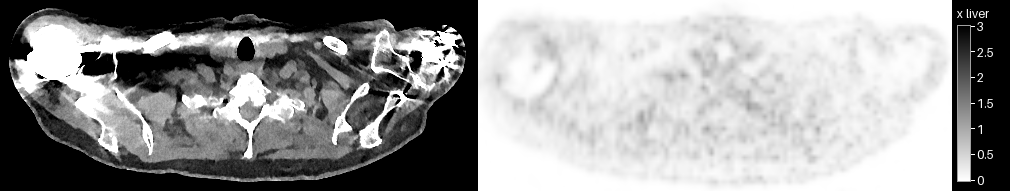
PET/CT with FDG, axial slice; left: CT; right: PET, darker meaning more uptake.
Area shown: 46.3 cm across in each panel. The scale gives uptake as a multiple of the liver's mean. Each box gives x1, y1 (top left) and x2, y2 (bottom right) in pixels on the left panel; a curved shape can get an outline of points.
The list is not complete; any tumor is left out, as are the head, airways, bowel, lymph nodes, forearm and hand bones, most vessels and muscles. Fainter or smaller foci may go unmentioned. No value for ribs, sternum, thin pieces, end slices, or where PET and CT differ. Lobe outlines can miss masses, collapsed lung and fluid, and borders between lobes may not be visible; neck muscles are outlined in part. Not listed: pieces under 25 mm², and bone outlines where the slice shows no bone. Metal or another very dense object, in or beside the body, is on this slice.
Level of the thoracic inlet.
The left thyroid lobe is at x1=262 y1=48 x2=266 y2=56. Right thyroid lobe: x1=224 y1=42 x2=230 y2=52. The left deep back muscles are at x1=256 y1=120 x2=289 y2=150, mean uptake 0.4 times the liver's. Right deep back muscles x1=209 y1=121 x2=243 y2=150: mean uptake 0.5 times the liver's. Left clavicle at x1=317 y1=33 x2=344 y2=52. Right clavicle x1=145 y1=30 x2=186 y2=50: mean uptake 0.2 times the liver's. The left humerus is at x1=405 y1=31 x2=455 y2=89, mean uptake 0.1 times the liver's. The right humerus is at x1=26 y1=24 x2=83 y2=82, mean uptake 0.2 times the liver's. The left scapula is at outline 394,90 402,91 404,96 376,123 370,136 378,142 375,145 360,147 342,135 337,144 337,125 340,120 347,119 348,106 354,112 353,122 364,126 382,112 386,97 and x1=371 y1=28 x2=407 y2=81 and x1=400 y1=44 x2=407 y2=50, mean uptake 0.1 times the liver's. The right scapula is at outline 78,73 91,82 87,89 100,100 104,122 123,139 120,153 105,149 101,142 104,125 76,106 81,93 70,89 67,83 and outline 115,90 137,113 149,131 149,153 136,139 135,119 131,113 119,106 113,95, mean uptake 0.4 times the liver's. The vertebrae (parts of two levels) are at x1=231 y1=76 x2=267 y2=101 and outline 234,99 246,102 238,108 238,115 248,122 261,113 261,108 254,102 261,99 267,100 271,107 284,102 292,108 292,115 287,118 268,118 256,128 252,159 244,158 247,149 245,131 235,122 216,115 216,110 226,107, mean uptake 0.6 times the liver's. Right rib: x1=182 y1=95 x2=218 y2=107. Left rib at x1=290 y1=99 x2=304 y2=109.